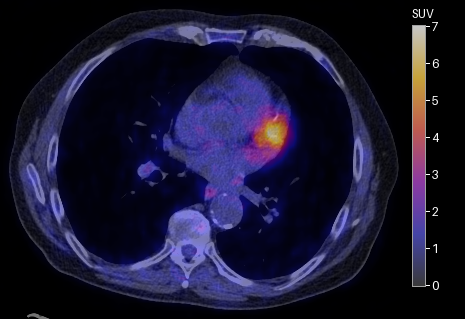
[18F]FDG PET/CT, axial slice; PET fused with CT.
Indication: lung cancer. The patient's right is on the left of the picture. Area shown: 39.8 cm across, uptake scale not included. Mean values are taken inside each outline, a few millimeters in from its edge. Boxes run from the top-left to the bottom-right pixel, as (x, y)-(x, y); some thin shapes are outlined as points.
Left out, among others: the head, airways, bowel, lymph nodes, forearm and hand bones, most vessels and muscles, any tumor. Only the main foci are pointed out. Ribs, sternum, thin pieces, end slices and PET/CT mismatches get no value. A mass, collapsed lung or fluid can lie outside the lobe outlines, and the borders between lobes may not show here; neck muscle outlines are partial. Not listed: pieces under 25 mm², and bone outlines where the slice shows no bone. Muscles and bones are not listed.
Chest.
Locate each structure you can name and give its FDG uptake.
[{"structure": "left lower lobe", "location": "(218, 128)-(352, 278)", "uptake": "SUVmean 0.4"}, {"structure": "right lower lobe", "location": "(58, 145)-(205, 263)", "uptake": "SUVmean 0.3"}, {"structure": "right middle lobe", "location": "(59, 39)-(232, 163)", "uptake": "SUVmean 0.3"}, {"structure": "left upper lobe", "location": "(241, 47)-(351, 177)", "uptake": "SUVmean 0.3"}, {"structure": "right upper lobe", "location": "(219, 44)-(235, 52)"}, {"structure": "myocardium", "location": "(253, 111)-(282, 141)", "uptake": "peak SUV 6.8 in this picture"}, {"structure": "left atrium", "location": "(195, 145)-(251, 181)", "uptake": "SUVmean 1.3"}, {"structure": "right atrium", "location": "(173, 91)-(200, 140)", "uptake": "SUVmean 1.2"}, {"structure": "right ventricle", "location": "(218, 67)-(272, 123)", "uptake": "SUVmean 1.3"}, {"structure": "aorta", "location": "(196, 104)-(238, 138) and (210, 193)-(243, 227)", "uptake": "SUVmean 1.2"}]